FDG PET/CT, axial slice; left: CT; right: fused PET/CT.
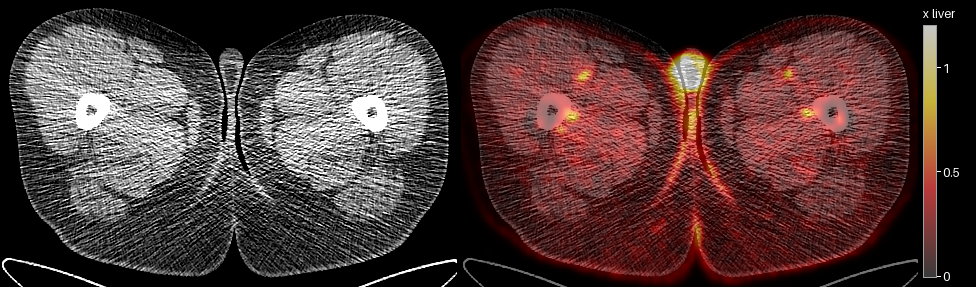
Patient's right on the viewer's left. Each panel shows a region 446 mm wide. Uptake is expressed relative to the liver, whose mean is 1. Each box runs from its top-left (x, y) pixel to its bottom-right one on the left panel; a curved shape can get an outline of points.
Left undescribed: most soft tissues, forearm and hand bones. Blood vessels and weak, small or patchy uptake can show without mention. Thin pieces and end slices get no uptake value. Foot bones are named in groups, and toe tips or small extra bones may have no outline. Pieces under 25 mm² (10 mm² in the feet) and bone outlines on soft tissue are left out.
Thigh level.
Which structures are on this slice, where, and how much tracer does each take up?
On this slice:
- Left gluteus maximus: (348, 164) to (396, 215); mean uptake 0.2 times the liver's
- Right gluteus maximus: (78, 185) to (117, 214); mean uptake 0.2 times the liver's
- Left femur: (351, 95) to (387, 132); mean uptake 0.2 times the liver's
- Right femur: (75, 92) to (110, 129); mean uptake 0.2 times the liver's
A focus of increased uptake lies between the thighs, at (208, 54) to (247, 92); peak above 1.2 times the liver's mean, the top of the scale.